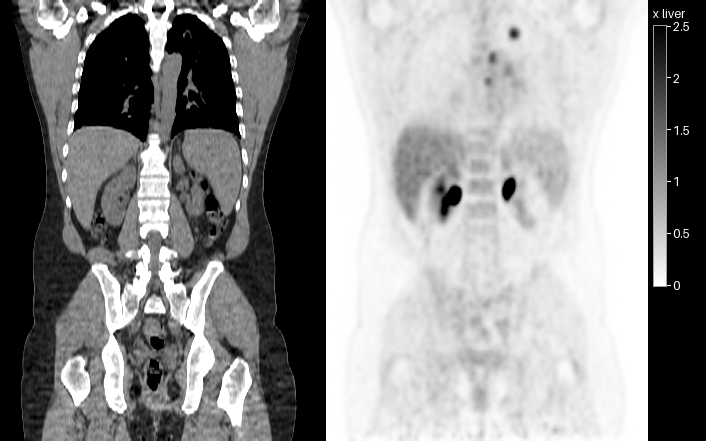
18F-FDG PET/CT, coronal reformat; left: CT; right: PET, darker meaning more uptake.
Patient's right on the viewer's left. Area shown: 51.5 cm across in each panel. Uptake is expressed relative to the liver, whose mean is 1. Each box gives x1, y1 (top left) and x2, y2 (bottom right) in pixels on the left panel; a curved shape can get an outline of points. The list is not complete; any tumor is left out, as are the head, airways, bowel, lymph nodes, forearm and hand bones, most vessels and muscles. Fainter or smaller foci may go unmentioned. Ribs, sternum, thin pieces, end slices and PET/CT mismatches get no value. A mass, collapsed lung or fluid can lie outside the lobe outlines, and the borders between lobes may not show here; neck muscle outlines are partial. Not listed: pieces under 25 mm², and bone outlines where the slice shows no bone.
The plane lies in the back part of the trunk.
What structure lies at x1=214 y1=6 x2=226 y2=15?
Left clavicle.
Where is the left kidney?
At x1=185 y1=185 x2=203 y2=215 and x1=174 y1=156 x2=184 y2=174.
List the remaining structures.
Aorta: x1=160 y1=53 x2=180 y2=140; mean uptake 0.7 times the liver's
Right femur: x1=61 y1=357 x2=89 y2=406; mean uptake 0.2 times the liver's
Right gluteus maximus: x1=59 y1=332 x2=63 y2=340
Right ilium and ischium: x1=91 y1=263 x2=126 y2=412; mean uptake 0.5 times the liver's
Left gluteus medius: x1=209 y1=272 x2=255 y2=356; mean uptake 0.2 times the liver's
Right upper lobe: x1=82 y1=13 x2=149 y2=80; mean uptake 0.3 times the liver's
Left lower lobe: x1=171 y1=66 x2=240 y2=137; mean uptake 0.3 times the liver's
Left scapula: outline 233,13 238,13 243,19 249,19 253,28 256,28 257,31 262,31 263,37 259,43 252,40 245,27 241,27 240,24 232,24 231,16; mean uptake 0.3 times the liver's
Left ribs: x1=178 y1=9 x2=189 y2=15 and x1=198 y1=16 x2=213 y2=27 and x1=223 y1=38 x2=230 y2=49 and x1=230 y1=56 x2=235 y2=68 and x1=232 y1=72 x2=238 y2=80 and x1=236 y1=88 x2=241 y2=96 and x1=236 y1=103 x2=242 y2=115 and x1=239 y1=125 x2=244 y2=137 and x1=242 y1=150 x2=246 y2=165 and x1=243 y1=175 x2=247 y2=187 and x1=236 y1=200 x2=239 y2=209
Left gluteus minimus: x1=212 y1=338 x2=227 y2=359
Right psoas: x1=119 y1=197 x2=137 y2=252; mean uptake 0.3 times the liver's
Right ribs: outline 129,6 135,6 137,12 126,12 125,15 119,15 118,18 114,18 113,21 110,21 109,24 105,24 108,16 111,16 112,13 120,13 121,9 128,9 and x1=146 y1=22 x2=148 y2=27 and x1=86 y1=34 x2=94 y2=46 and x1=78 y1=53 x2=84 y2=62 and x1=76 y1=69 x2=81 y2=77 and x1=73 y1=84 x2=78 y2=93 and x1=72 y1=100 x2=77 y2=112 and x1=67 y1=122 x2=73 y2=133 and x1=64 y1=147 x2=67 y2=155 and x1=62 y1=169 x2=65 y2=180 and x1=67 y1=197 x2=69 y2=205
Right gluteus medius: x1=60 y1=272 x2=101 y2=359; mean uptake 0.3 times the liver's
Sacrum: x1=121 y1=278 x2=145 y2=324 and x1=165 y1=281 x2=189 y2=321 and x1=145 y1=297 x2=164 y2=312; mean uptake 0.6 times the liver's
Left ilium, acetabulum and ischium: outline 213,260 219,260 222,271 214,278 206,297 202,328 202,337 205,338 212,350 213,362 208,371 202,375 202,390 197,409 187,415 181,407 187,393 187,360 195,335 184,322 190,309 192,291 205,274 209,263 212,263; mean uptake 0.4 times the liver's
Right scapula: x1=53 y1=16 x2=73 y2=40 and x1=76 y1=6 x2=86 y2=21; mean uptake 0.4 times the liver's
Right humerus: x1=37 y1=0 x2=67 y2=27; mean uptake 0.2 times the liver's
Vertebrae (parts of 12 levels): x1=145 y1=0 x2=153 y2=5 and x1=164 y1=0 x2=172 y2=5 and x1=138 y1=6 x2=172 y2=24 and x1=150 y1=25 x2=165 y2=40 and x1=151 y1=41 x2=164 y2=55 and x1=151 y1=53 x2=161 y2=68 and x1=142 y1=141 x2=161 y2=155 and x1=141 y1=156 x2=167 y2=174 and x1=138 y1=178 x2=168 y2=196 and x1=138 y1=200 x2=168 y2=221 and x1=140 y1=225 x2=167 y2=237 and x1=126 y1=244 x2=149 y2=265 and x1=160 y1=247 x2=176 y2=259 and x1=135 y1=263 x2=150 y2=284 and x1=160 y1=263 x2=180 y2=280; mean uptake 0.7 times the liver's
Left upper lobe: x1=167 y1=13 x2=233 y2=87; mean uptake 0.3 times the liver's
Right lower lobe: x1=74 y1=63 x2=151 y2=140; mean uptake 0.4 times the liver's
Right clavicle: x1=92 y1=3 x2=104 y2=12
Left humerus: x1=249 y1=0 x2=279 y2=33; mean uptake 0.2 times the liver's
Left psoas: x1=170 y1=197 x2=192 y2=255; mean uptake 0.2 times the liver's
Right kidney: x1=101 y1=166 x2=134 y2=224; mean uptake 1.4 times the liver's
Liver: x1=67 y1=128 x2=137 y2=227; mean uptake on this slice 1.1 times the whole liver's mean
Spleen: x1=182 y1=128 x2=240 y2=212; mean uptake 0.6 times the liver's
Left femur: x1=217 y1=360 x2=251 y2=427; mean uptake 0.3 times the liver's
On PET there is increased uptake at x1=176 y1=178 x2=189 y2=199, in or next to the left kidney (peak above 2.5 times the liver's mean, the top of the scale). On PET there is increased uptake at x1=111 y1=185 x2=117 y2=193 and x1=115 y1=188 x2=134 y2=215, in or next to the right kidney (highest among them: peak above 2.5 times the liver's mean, the top of the scale).
A focus of increased uptake lies in the left lung field, in or next to the left upper lobe, at x1=184 y1=28 x2=191 y2=37; peak uptake 2.1 times the liver's mean. A focus of increased uptake lies in the chest, near the midline, next to the aorta and the left upper lobe, at x1=165 y1=53 x2=167 y2=55; peak uptake 1.5 times the liver's mean.